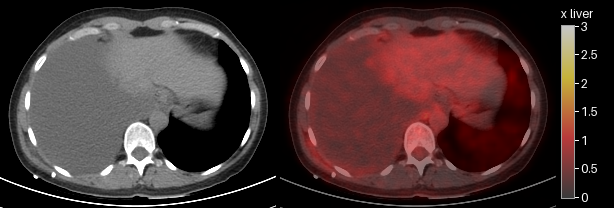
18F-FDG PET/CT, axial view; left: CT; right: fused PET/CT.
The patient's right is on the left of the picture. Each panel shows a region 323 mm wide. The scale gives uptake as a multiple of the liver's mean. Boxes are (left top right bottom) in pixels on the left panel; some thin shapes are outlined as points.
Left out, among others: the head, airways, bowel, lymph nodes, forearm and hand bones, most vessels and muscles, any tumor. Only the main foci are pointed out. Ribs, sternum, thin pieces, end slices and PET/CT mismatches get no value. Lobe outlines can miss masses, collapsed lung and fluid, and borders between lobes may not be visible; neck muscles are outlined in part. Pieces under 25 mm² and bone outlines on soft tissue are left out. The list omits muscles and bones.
Lower chest and upper abdomen.
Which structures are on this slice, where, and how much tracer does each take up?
Outlined structures:
Liver: (105 36 212 97); here 0.9 times the whole liver's mean
Left lower lobe: (158 56 250 170); mean uptake 0.4 times the liver's
Left upper lobe: (219 42 236 58)
Stomach: (178 97 194 113)
Aorta: (149 110 168 129); mean uptake 0.8 times the liver's
Inferior vena cava: (121 79 143 94); mean uptake 0.9 times the liver's